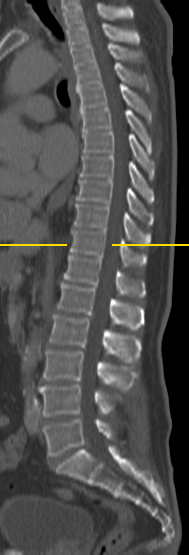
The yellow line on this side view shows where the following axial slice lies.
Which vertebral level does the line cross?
The line crosses the T11 vertebral body.
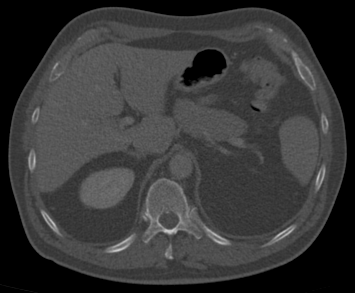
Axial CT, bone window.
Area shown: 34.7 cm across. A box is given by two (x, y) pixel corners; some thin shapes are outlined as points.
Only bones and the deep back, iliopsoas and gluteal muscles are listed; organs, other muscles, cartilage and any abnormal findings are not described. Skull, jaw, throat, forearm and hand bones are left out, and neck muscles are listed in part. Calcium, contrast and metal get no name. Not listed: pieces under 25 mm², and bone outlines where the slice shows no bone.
Part of T10 at (166, 245)-(171, 258). The T11 vertebra is at (142, 177)-(201, 241). The left 7th rib is at (301, 67)-(314, 89). Left 8th rib: (321, 113)-(328, 132). Left 9th rib at (316, 164)-(325, 189). Left 10th rib at (263, 225)-(295, 246). Left 11th rib: (191, 209)-(231, 244). Right 7th rib at (50, 67)-(60, 80). Right 8th rib at (32, 107)-(38, 121). Right 9th rib: (29, 148)-(34, 169). Right 10th rib: (41, 210)-(60, 233). Right 11th rib at (104, 234)-(135, 252). Left deep back muscles: (176, 236)-(237, 263). The right deep back muscles are at (113, 238)-(165, 264).